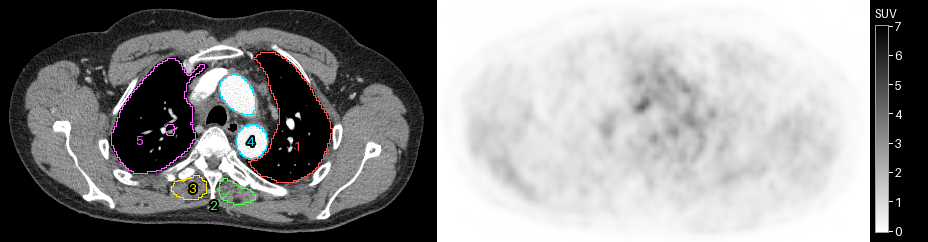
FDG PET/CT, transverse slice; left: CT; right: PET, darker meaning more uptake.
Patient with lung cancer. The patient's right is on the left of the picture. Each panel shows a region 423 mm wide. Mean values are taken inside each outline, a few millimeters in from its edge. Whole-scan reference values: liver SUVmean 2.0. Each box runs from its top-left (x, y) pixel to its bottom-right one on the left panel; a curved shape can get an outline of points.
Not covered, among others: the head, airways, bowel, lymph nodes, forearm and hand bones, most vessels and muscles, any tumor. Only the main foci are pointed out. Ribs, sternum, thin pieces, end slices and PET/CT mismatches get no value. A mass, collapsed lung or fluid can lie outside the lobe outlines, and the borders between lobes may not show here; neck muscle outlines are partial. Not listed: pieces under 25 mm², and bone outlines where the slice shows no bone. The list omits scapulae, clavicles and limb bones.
Chest.
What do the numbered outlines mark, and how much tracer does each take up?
1: left upper lobe, SUVmean 1.0, below the liver
2: left deep back muscles, SUVmean 0.8
3: right deep back muscles, SUVmean 0.5
4: aorta, SUVmean 1.8, similar to the liver
5: right upper lobe, SUVmean 0.8, below the liver
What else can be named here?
Sternum: (191, 44) to (241, 62)
Vertebrae (parts of two levels): (197, 128) to (229, 151) and (196, 155) to (206, 167) and outline (223, 158) (226, 158) (234, 169) (247, 178) (246, 185) (239, 184) (230, 176) (227, 170) (219, 168) and (200, 168) to (221, 197) and (179, 168) to (193, 179)
Right ribs: (113, 80) to (135, 113) and (99, 140) to (107, 157) and (165, 148) to (196, 179) and (114, 169) to (136, 184)
Left ribs: (273, 46) to (309, 80) and (333, 124) to (341, 148) and outline (233, 151) (251, 171) (273, 185) (286, 189) (286, 193) (274, 194) (252, 186) (246, 175) (231, 161) (230, 154) and (311, 163) to (329, 185)
There is a focus of increased uptake in the chest, near the midline (peak SUV 4.4 in this picture), at (198, 96) to (213, 112).